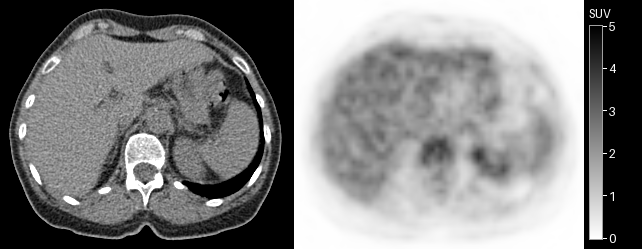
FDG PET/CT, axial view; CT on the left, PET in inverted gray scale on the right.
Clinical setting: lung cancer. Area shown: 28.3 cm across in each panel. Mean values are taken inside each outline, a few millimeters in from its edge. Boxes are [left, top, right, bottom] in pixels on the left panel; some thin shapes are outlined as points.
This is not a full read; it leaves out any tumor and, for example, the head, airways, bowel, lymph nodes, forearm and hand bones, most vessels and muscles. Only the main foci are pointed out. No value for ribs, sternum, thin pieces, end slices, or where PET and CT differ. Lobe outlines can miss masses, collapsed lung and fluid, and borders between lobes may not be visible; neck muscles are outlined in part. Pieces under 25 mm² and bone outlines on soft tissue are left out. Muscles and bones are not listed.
Lower chest and upper abdomen.
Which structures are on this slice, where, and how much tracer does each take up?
Left adrenal gland at [179, 119, 190, 129]. The right adrenal gland is at [114, 127, 127, 141]. The left kidney is at [172, 136, 204, 178], SUVmean about 3.0, above the liver. Liver [26, 35, 211, 195]: SUVmean about 2.3. The left lower lobe is at outline 262,145 256,168 236,191 208,197 189,188 188,182 216,186 236,178 251,168. Spleen [199, 101, 258, 177]: SUVmean about 1.9, below the liver. Stomach, [172, 64, 214, 123], SUVmean about 2.1, similar to the liver. Aorta [146, 107, 170, 132]: SUVmean about 1.8, below the liver. Inferior vena cava: [117, 110, 136, 126]. Portal and splenic vein: [105, 99, 114, 104].